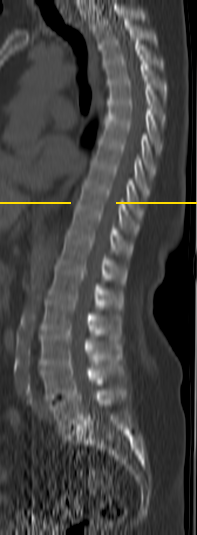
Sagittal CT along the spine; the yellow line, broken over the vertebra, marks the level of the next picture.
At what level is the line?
The line runs through the body of T10.
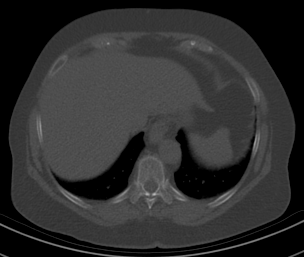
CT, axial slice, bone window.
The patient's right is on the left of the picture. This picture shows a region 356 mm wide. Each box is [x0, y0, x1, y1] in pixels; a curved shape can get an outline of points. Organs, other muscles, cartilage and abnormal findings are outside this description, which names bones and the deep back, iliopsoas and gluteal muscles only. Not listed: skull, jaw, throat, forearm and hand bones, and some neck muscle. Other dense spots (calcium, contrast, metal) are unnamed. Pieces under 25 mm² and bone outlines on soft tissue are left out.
[{"structure": "part of T9", "location": "[145, 198, 155, 207]"}, {"structure": "T10 vertebra", "location": "[130, 156, 171, 203]"}, {"structure": "left 7th rib", "location": "[246, 78, 258, 101]"}, {"structure": "left 8th rib", "location": "[253, 132, 259, 157]"}, {"structure": "left 9th rib", "location": "[207, 189, 235, 207]"}, {"structure": "left 10th rib", "location": "[165, 179, 187, 200]"}, {"structure": "right 7th rib", "location": "[50, 57, 65, 74]"}, {"structure": "right 8th rib", "location": "[37, 117, 41, 141]"}, {"structure": "right 9th rib", "location": "[59, 188, 90, 208]"}, {"structure": "right 10th rib", "location": "[113, 192, 125, 202]"}, {"structure": "left deep back muscles", "location": "[153, 202, 199, 221]"}, {"structure": "right deep back muscles", "location": "[101, 202, 146, 222]"}]